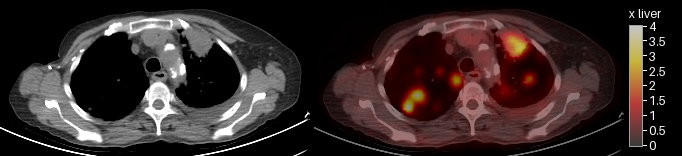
FDG PET/CT, axial view; CT on the left, PET fused with CT on the right.
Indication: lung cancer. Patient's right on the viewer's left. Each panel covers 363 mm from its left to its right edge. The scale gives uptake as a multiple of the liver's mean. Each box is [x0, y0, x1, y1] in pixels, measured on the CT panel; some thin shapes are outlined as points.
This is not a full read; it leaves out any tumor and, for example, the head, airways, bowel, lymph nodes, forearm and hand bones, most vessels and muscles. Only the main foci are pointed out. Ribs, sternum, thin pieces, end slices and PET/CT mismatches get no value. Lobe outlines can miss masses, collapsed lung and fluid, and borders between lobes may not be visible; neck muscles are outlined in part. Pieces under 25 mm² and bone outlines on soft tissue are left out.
Chest.
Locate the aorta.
At [159, 50, 177, 67].
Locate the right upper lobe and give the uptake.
At [71, 33, 148, 119]; mean uptake 0.4 times the liver's away from the focus.
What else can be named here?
Left deep back muscles: [162, 116, 184, 131]; mean uptake 0.4 times the liver's
Left scapula: outline 257,93 264,93 264,96 257,99 252,104 252,109 233,125 232,132 215,136 216,131 230,125 249,110 254,95
Right ribs: [104, 29, 110, 35] and [70, 55, 80, 72] and [65, 85, 71, 96] and [141, 90, 147, 103] and [72, 104, 90, 120]
Vertebra: outline 157,85 168,90 168,105 178,113 168,113 161,119 159,134 154,119 145,111 149,106 150,90
Sternum: [129, 18, 172, 32]
Right deep back muscles: [128, 115, 154, 132]; mean uptake 0.3 times the liver's
Left upper lobe: [177, 45, 239, 110]; mean uptake 0.5 times the liver's away from the focus
Left ribs: [218, 40, 231, 55] and [241, 74, 245, 89] and [170, 94, 173, 102] and [219, 102, 239, 120]
Right scapula: outline 50,100 57,102 59,110 66,120 83,130 99,134 100,140 79,138 77,130 63,119 59,111 55,107 46,105 45,101
Focal uptake in the right lung field, in or next to the right upper lobe, at [88, 88, 111, 113]: peak above 4 times the liver's mean, the top of the scale. There is a focus of increased uptake in the chest, left of the midline, next to the left upper lobe (peak uptake 3.2 times the liver's mean), at [190, 34, 215, 57]. A focus of increased uptake lies at the edge of the right upper lobe, at [136, 73, 148, 87]; peak uptake 2.9 times the liver's mean. There is a focus of increased uptake at the edge of the left upper lobe (peak uptake 2.3 times the liver's mean), at [210, 74, 219, 83].